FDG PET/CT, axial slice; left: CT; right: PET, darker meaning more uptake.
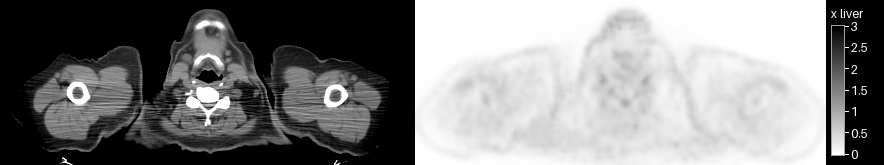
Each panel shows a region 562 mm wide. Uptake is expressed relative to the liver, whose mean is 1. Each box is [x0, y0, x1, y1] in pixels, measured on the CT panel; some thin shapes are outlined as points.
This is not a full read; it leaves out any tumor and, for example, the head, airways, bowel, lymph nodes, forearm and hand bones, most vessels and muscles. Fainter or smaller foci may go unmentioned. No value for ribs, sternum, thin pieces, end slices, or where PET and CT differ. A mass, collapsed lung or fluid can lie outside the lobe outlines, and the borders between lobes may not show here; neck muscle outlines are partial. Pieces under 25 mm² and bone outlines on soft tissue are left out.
Middle of the neck.
Left deep back muscles (part): [217, 122, 223, 127]. The left humerus is at [325, 84, 347, 106], mean uptake 0.4 times the liver's. The right humerus is at [67, 81, 88, 103], mean uptake 0.5 times the liver's. Cervical vertebrae (parts of two levels) at [197, 88, 217, 101] and outline 190,96 195,98 206,110 212,109 219,100 226,96 229,102 225,108 217,107 214,109 208,116 209,124 205,125 207,119 205,112 199,106 193,106 187,102.